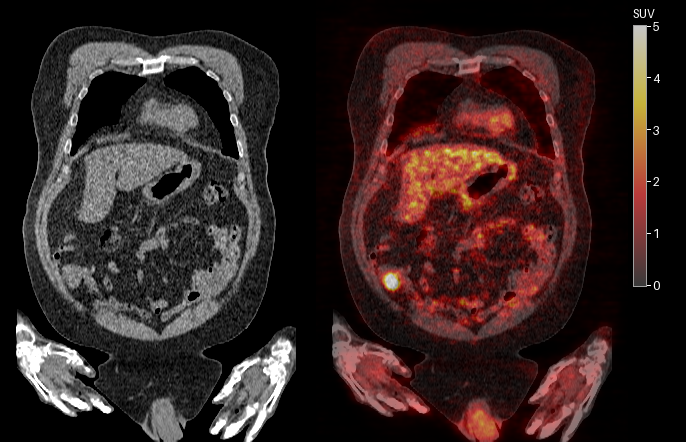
[18F]FDG PET/CT, coronal slice; left: CT; right: fused PET/CT.
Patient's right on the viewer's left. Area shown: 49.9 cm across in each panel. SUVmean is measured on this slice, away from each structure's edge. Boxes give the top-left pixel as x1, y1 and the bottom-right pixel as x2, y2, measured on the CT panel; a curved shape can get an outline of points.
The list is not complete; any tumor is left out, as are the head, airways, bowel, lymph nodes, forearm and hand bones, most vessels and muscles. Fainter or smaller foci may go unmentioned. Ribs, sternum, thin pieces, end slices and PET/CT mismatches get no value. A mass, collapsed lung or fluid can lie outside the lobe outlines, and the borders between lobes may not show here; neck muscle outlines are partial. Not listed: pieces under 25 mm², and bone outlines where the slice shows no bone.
The plane lies in the front part of the trunk.
[{"structure": "liver", "location": "x1=77 y1=144 x2=187 y2=222", "uptake": "SUVmean 2.3"}, {"structure": "right middle lobe", "location": "outline 132,88 135,89 119,107 115,123 97,126 71,154 72,139 77,128 80,103 82,101 91,101 92,99 100,99 101,97 114,96", "uptake": "SUVmean 0.4"}, {"structure": "left upper lobe", "location": "outline 186,67 196,67 202,71 215,82 220,90 227,103 229,123 234,135 237,156 222,153 223,146 218,127 207,110 189,93 183,93 165,83 164,79 168,75", "uptake": "SUVmean 0.5"}, {"structure": "right upper lobe", "location": "x1=82 y1=73 x2=144 y2=100", "uptake": "SUVmean 0.3"}, {"structure": "stomach", "location": "x1=141 y1=159 x2=199 y2=203", "uptake": "SUVmean 1.0"}, {"structure": "myocardium", "location": "x1=176 y1=105 x2=199 y2=128", "uptake": "SUVmean 2.0"}, {"structure": "right ventricle", "location": "x1=140 y1=96 x2=184 y2=132", "uptake": "SUVmean 1.4"}, {"structure": "sternum", "location": "x1=142 y1=56 x2=163 y2=74"}, {"structure": "right ribs", "location": "x1=89 y1=69 x2=100 y2=78 and x1=77 y1=88 x2=86 y2=98 and x1=70 y1=114 x2=76 y2=124 and x1=65 y1=140 x2=70 y2=151"}, {"structure": "left ribs", "location": "x1=191 y1=58 x2=194 y2=63 and x1=207 y1=71 x2=218 y2=80 and x1=223 y1=92 x2=231 y2=100 and x1=230 y1=114 x2=236 y2=124 and x1=237 y1=140 x2=242 y2=156"}]
There is increased uptake outside the named organs at x1=69 y1=273 x2=81 y2=289 (peak above SUV 5, the top of the scale).